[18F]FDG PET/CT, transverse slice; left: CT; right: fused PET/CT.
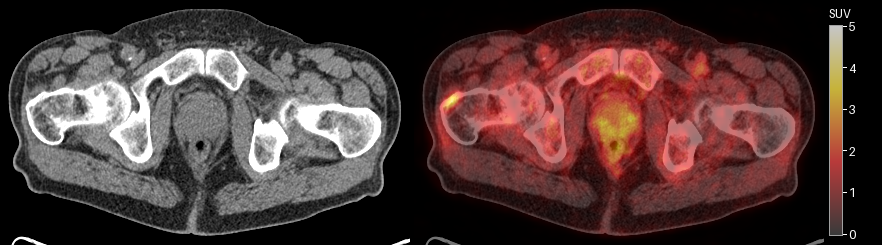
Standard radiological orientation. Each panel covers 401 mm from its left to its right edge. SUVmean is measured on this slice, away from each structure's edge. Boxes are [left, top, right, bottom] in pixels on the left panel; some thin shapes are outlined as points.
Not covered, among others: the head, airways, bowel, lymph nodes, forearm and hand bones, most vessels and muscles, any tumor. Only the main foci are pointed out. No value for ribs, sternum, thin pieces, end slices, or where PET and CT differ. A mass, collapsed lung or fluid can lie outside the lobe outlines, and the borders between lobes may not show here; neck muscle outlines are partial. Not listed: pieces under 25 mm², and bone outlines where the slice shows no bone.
Pelvic level.
Right femoral artery: [122, 46, 135, 59]. Left femoral vein: [274, 63, 279, 70]. Right femoral vein at [134, 54, 142, 62]. Left gluteus maximus, [217, 161, 370, 213], SUVmean 0.7. The right gluteus maximus is at outline 32,144 84,155 122,171 167,184 176,192 176,200 165,207 127,194 49,176 32,159 29,153, SUVmean 0.6. Left iliopsoas [302, 74, 333, 99]: SUVmean 1.1. Right iliopsoas, [80, 54, 115, 77], SUVmean 1.1. Left ischium, [249, 118, 287, 173], SUVmean 1.4. Left pubic bone, [206, 49, 247, 90], SUVmean 1.9. Right acetabulum, ischium and pubic bone outline 183,49 202,52 202,70 173,85 156,77 145,87 152,153 144,162 134,162 109,134 132,112 136,114 140,110 132,84: SUVmean 1.7. Left femur, [280, 100, 380, 157], SUVmean 0.8. Right femur [25, 80, 130, 144]: SUVmean 1.3.